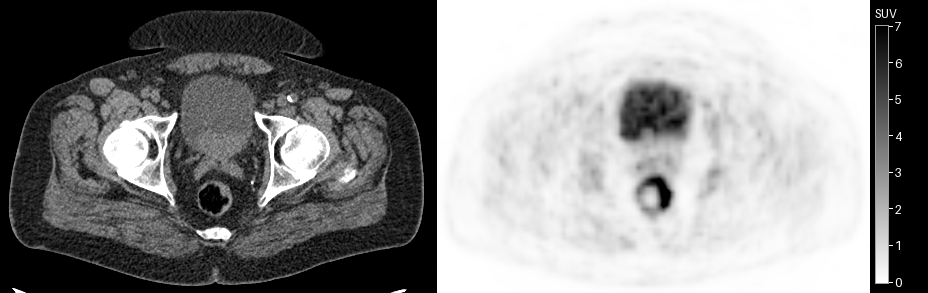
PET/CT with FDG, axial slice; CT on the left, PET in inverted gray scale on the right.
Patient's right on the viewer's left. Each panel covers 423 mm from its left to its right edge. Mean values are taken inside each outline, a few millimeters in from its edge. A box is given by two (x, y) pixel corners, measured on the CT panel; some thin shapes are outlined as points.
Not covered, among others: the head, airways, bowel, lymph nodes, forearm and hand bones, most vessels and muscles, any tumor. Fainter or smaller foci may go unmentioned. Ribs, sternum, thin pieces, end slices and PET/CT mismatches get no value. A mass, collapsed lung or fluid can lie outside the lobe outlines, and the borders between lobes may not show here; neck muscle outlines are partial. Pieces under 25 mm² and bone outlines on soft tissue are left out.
Pelvic level.
[{"structure": "urinary bladder", "location": "(181, 77)-(253, 155)", "uptake": "peak SUV 6.9 in this picture"}, {"structure": "left external iliac or femoral artery", "location": "(288, 92)-(298, 102)"}, {"structure": "right external iliac or femoral artery", "location": "(140, 88)-(150, 98)"}, {"structure": "left external iliac or femoral vein", "location": "(277, 95)-(287, 107)"}, {"structure": "right external iliac or femoral vein", "location": "(151, 91)-(161, 102)"}, {"structure": "left gluteus maximus", "location": "(237, 191)-(384, 256)", "uptake": "SUVmean about 0.6"}, {"structure": "right gluteus maximus", "location": "(48, 188)-(190, 256)", "uptake": "SUVmean about 0.7"}, {"structure": "left gluteus medius", "location": "(340, 185)-(354, 193)"}, {"structure": "right gluteus medius", "location": "(51, 119)-(91, 190)", "uptake": "SUVmean about 0.9"}, {"structure": "left gluteus minimus", "location": "(340, 151)-(344, 159)"}, {"structure": "right gluteus minimus", "location": "(81, 139)-(113, 179)", "uptake": "SUVmean about 0.7"}, {"structure": "left iliopsoas", "location": "(303, 99)-(331, 121)", "uptake": "SUVmean about 0.9"}, {"structure": "right iliopsoas", "location": "(108, 91)-(139, 114)", "uptake": "SUVmean about 1.0"}, {"structure": "left hip bone around the acetabulum", "location": "outline (254, 112) (294, 120) (293, 130) (277, 139) (277, 148) (282, 146) (285, 158) (292, 165) (314, 172) (307, 181) (280, 191) (264, 205) (258, 202) (268, 187) (271, 157) (268, 137) (257, 124)", "uptake": "SUVmean about 1.4"}, {"structure": "right hip bone around the acetabulum", "location": "(117, 112)-(176, 199)", "uptake": "SUVmean about 1.3"}, {"structure": "coccyx or lowest sacrum", "location": "(197, 228)-(230, 239)"}, {"structure": "left femur", "location": "(281, 124)-(329, 173) and (335, 165)-(355, 184)", "uptake": "SUVmean about 0.8"}, {"structure": "right femur", "location": "(102, 127)-(148, 168)", "uptake": "SUVmean about 0.8"}]
On PET there is increased uptake at (184, 85)-(250, 140), in or next to the urinary bladder (peak SUV 6.9 in this picture).
There is also increased uptake at (205, 175)-(234, 209) (peak over SUV 7, where the scale ends).